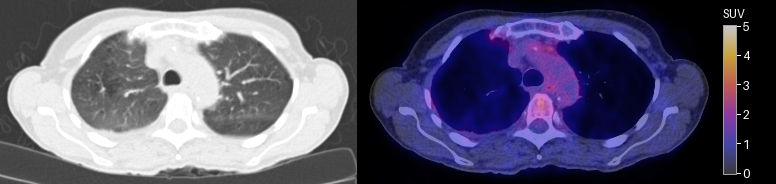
[18F]FDG PET/CT, axial slice (lung window); left: CT; right: fused PET/CT.
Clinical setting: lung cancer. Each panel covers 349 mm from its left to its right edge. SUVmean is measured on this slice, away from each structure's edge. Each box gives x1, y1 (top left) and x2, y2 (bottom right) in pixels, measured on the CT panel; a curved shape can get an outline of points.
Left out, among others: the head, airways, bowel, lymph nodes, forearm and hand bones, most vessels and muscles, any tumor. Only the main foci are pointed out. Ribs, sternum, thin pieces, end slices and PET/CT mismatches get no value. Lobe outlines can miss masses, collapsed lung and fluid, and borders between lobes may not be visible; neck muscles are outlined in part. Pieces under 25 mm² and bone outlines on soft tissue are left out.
Chest.
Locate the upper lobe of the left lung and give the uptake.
At x1=198 y1=33 x2=293 y2=121; mean SUV 0.4.
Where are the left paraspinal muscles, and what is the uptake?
At x1=183 y1=139 x2=213 y2=158; mean SUV 0.8.
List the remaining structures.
Left ribs: x1=201 y1=22 x2=220 y2=38 and x1=254 y1=33 x2=274 y2=52 and x1=292 y1=79 x2=297 y2=100 and x1=275 y1=115 x2=285 y2=129 and x1=243 y1=135 x2=263 y2=146
Right ribs: x1=136 y1=24 x2=146 y2=33 and x1=81 y1=36 x2=99 y2=63 and x1=64 y1=90 x2=69 y2=108 and x1=70 y1=115 x2=79 y2=126 and x1=89 y1=133 x2=116 y2=146
Vertebra: outline 174,95 185,95 190,99 191,126 208,133 210,138 197,135 177,146 168,138 151,135 161,129 177,135 186,131 187,122 182,117 172,118 166,123 167,104; mean SUV 2.1
Left scapula: outline 308,107 315,107 316,111 305,117 302,126 294,135 272,146 255,164 249,163 271,145 289,137 299,126 303,110
Lower lobe of the left lung: x1=206 y1=118 x2=274 y2=137
Right paraspinal muscles: x1=138 y1=139 x2=173 y2=158; mean SUV 0.9
Upper lobe of the right lung: x1=70 y1=32 x2=166 y2=132; mean SUV 0.7
Sternum: x1=147 y1=18 x2=201 y2=37
Right scapula: outline 40,107 51,109 63,132 110,163 96,162 85,147 69,139 58,130 51,115 41,114 38,111
Aorta: x1=181 y1=58 x2=216 y2=103; mean SUV 1.5